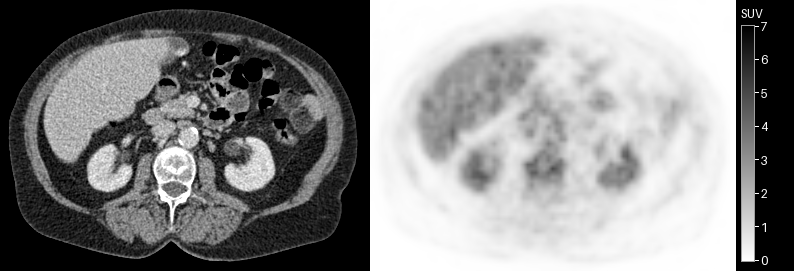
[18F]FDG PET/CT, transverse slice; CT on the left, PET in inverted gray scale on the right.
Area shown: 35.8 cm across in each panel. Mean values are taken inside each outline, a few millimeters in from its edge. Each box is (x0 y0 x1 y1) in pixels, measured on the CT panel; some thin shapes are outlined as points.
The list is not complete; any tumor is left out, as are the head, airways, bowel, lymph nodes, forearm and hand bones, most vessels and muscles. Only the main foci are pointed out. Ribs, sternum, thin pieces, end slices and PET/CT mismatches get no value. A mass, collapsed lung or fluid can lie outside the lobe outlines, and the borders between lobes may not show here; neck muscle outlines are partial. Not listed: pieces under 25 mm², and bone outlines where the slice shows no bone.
Abdomen.
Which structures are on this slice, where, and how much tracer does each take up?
| Structure | Location | Uptake |
|---|---|---|
| gallbladder | (163 52 172 62) | - |
| left kidney | (224 137 274 190) | mean SUV 3.1, similar to the liver |
| right kidney | (87 145 131 192) | mean SUV 3.3, similar to the liver |
| liver | (44 39 166 161) | mean SUV 2.9 |
| pancreas | (161 94 194 118) | mean SUV 2.4, below the liver |
| aorta | (178 126 198 147) | mean SUV 2.5, similar to the liver |
| IVC | (152 120 174 136) | mean SUV 2.4, below the liver |
| left paraspinal muscles | (178 202 235 241) | mean SUV 0.8 |
| right paraspinal muscles | (109 202 166 239) | mean SUV 0.9 |
| left psoas muscle | (199 159 214 190) | mean SUV 1.1 |
| right psoas muscle | (135 156 149 188) | mean SUV 0.8 |
| vertebra | (153 148 195 187) and outline 159,188 170,197 177,197 189,191 185,201 178,202 175,205 172,221 170,221 169,203 159,196 | mean SUV 3.5 |
On PET there is increased uptake at (254 152 258 159), in or next to the left kidney (SUV up to 4.5 here). Increased uptake in or close to the right kidney lies at (103 170 116 179); SUV up to 4.6 here.